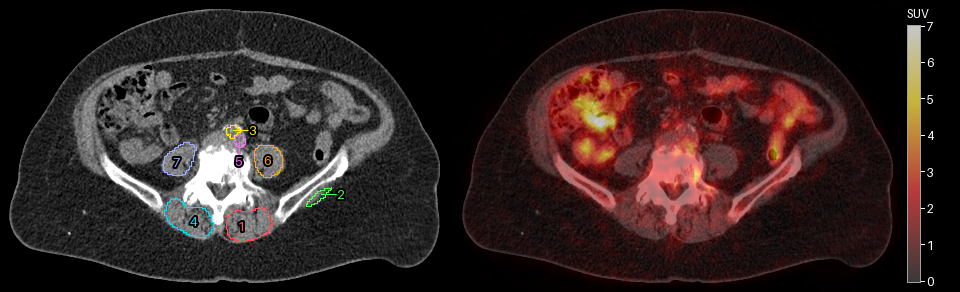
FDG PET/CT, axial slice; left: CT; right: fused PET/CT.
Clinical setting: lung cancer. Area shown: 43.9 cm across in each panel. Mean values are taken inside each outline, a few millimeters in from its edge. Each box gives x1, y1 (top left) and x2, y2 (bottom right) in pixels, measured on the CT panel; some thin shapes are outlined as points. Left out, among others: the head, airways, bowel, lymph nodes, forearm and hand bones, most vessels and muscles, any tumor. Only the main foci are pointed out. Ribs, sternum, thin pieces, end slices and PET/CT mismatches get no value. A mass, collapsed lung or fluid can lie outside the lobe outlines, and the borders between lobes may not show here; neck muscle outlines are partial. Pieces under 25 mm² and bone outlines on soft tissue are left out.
Level of the iliac crests.
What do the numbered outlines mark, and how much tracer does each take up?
1: left deep back muscles, SUVmean 1.1
2: left gluteus medius
3: aorta
4: right deep back muscles, SUVmean 1.1
5: left common iliac artery
6: left psoas, SUVmean 0.8
7: right psoas, SUVmean 0.9
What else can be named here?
Right common iliac vein: x1=207 y1=138 x2=213 y2=143
Right gluteus medius: x1=121 y1=188 x2=134 y2=197
Left ilium: outline 341,148 348,156 348,166 343,174 315,187 281,223 275,217 280,199 319,175; SUVmean 1.7
Right ilium: outline 103,153 130,178 153,188 162,201 160,209 149,206 131,189 112,180 101,166; SUVmean 1.8
Vertebra: x1=186 y1=147 x2=263 y2=223; SUVmean 2.2
Further areas of uptake in the abdomen or pelvis: x1=121 y1=98 x2=162 y2=131, x1=127 y1=140 x2=136 y2=152, x1=319 y1=145 x2=323 y2=158 and x1=148 y1=152 x2=157 y2=158; highest among them: peak above SUV 7, the top of the scale.